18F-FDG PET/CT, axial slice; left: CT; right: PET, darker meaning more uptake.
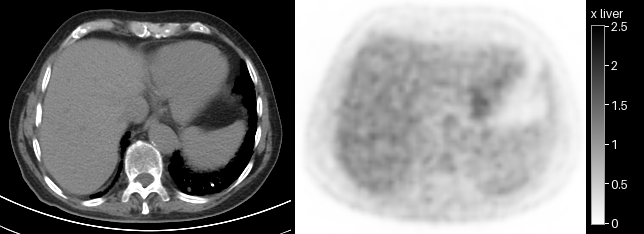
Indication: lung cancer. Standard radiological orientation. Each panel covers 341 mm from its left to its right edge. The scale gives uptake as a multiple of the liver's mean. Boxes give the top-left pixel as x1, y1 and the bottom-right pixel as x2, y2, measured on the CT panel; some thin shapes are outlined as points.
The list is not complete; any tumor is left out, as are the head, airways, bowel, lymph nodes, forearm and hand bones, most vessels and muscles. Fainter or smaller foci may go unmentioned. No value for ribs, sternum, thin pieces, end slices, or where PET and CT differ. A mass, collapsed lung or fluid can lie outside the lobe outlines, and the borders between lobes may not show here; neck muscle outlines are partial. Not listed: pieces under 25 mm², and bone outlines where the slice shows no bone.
Level of the lung bases and upper abdomen.
Liver x1=40 y1=39 x2=142 y2=193: here 1.0 times the whole liver's mean. Lower lobe of the left lung outline 248,99 254,99 256,120 253,147 244,169 221,191 209,194 182,192 175,184 168,167 173,153 182,152 187,164 196,171 217,170 226,165 236,155 245,138 248,119 245,101: about 0.7 x liver. The lower lobe of the right lung is at x1=91 y1=162 x2=122 y2=197 and x1=120 y1=135 x2=127 y2=155. Upper lobe of the left lung: x1=237 y1=63 x2=254 y2=101. Spleen, x1=187 y1=121 x2=241 y2=165, about 0.7 x liver. Heart muscle at x1=166 y1=51 x2=228 y2=120. The left ventricle is at x1=198 y1=62 x2=218 y2=84. Right ventricle x1=144 y1=42 x2=211 y2=97: about 0.8 x liver. Aorta, x1=149 y1=124 x2=178 y2=153, about 0.8 x liver. IVC x1=126 y1=98 x2=148 y2=123: about 0.8 x liver. The left paraspinal muscles are at x1=149 y1=196 x2=190 y2=212, about 0.5 x liver. The right paraspinal muscles are at x1=105 y1=196 x2=140 y2=213, about 0.5 x liver. Sternum at x1=140 y1=27 x2=150 y2=36. Vertebrae (parts of two levels), x1=122 y1=142 x2=168 y2=201 and x1=142 y1=202 x2=148 y2=213, about 0.8 x liver. Right ribs at x1=71 y1=32 x2=76 y2=38 and x1=43 y1=69 x2=49 y2=89 and x1=36 y1=106 x2=40 y2=125 and x1=33 y1=140 x2=40 y2=160 and x1=45 y1=177 x2=64 y2=197 and x1=83 y1=199 x2=103 y2=205. Left ribs: x1=247 y1=62 x2=256 y2=83 and x1=257 y1=98 x2=261 y2=115 and x1=255 y1=128 x2=260 y2=145 and x1=231 y1=163 x2=251 y2=188 and x1=177 y1=193 x2=208 y2=202.